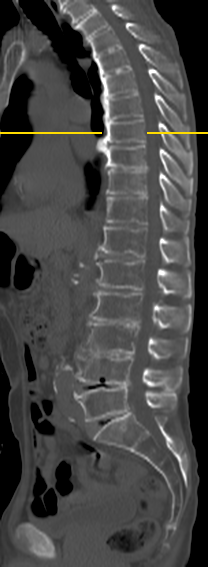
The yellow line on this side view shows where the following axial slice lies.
The line crosses the T8 vertebral body.
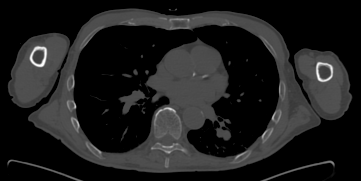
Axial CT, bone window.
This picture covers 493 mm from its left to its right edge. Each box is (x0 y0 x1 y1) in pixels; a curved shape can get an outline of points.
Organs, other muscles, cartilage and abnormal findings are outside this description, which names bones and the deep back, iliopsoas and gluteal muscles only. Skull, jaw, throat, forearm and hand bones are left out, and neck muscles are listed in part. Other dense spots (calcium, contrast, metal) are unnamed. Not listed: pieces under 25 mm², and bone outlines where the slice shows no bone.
On this slice:
Part of T7: (165 158 168 167)
T8 vertebra: (154 108 180 139) and (151 143 189 155)
Left 4th rib: (259 36 276 56)
Left 5th rib: (279 81 284 100)
Left 6th rib: (272 110 280 123)
Left 7th rib: (261 127 272 142)
Left 8th rib: (231 150 251 163)
Right 3rd rib: (122 19 134 24)
Right 4th rib: (80 27 101 49)
Right 5th rib: (67 75 73 90)
Right 6th rib: (67 100 75 111)
Right 7th rib: (71 116 78 132)
Right 8th rib: (86 142 102 157)
Sternum: (167 18 191 29)
Left humerus: (315 62 333 82)
Right humerus: (29 46 47 67)
Left deep back muscles: (171 153 201 165)
Right deep back muscles: (140 152 163 164)